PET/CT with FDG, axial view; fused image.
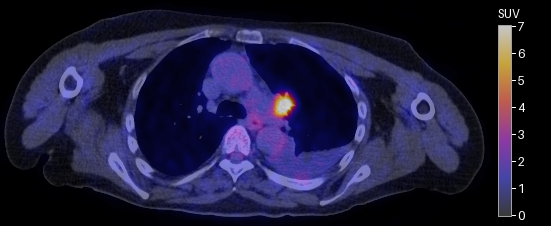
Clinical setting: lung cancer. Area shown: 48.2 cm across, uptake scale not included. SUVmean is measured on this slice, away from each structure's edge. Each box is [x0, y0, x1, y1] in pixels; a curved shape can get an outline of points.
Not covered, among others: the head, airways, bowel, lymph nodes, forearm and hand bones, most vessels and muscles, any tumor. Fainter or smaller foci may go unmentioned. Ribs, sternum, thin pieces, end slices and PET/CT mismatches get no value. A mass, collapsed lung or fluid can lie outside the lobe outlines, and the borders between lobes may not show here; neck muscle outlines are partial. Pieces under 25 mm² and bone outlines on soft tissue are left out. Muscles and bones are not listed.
Chest.
| Structure | Location | Uptake |
|---|---|---|
| right lower lobe | outline 231,118 234,123 223,132 216,148 194,168 166,174 149,160 178,144 199,139 | SUVmean 0.7 |
| left upper lobe | [246, 44, 356, 152] | SUVmean 0.5 |
| right upper lobe | [135, 38, 230, 158] | SUVmean 0.5 |
| aorta | [212, 52, 251, 92] and [257, 126, 285, 152] | SUVmean 1.7 |
| pulmonary artery | [251, 93, 283, 125] | - |
There is a focus of increased uptake in the left lung field, in or next to the left upper lobe (peak above SUV 7, the top of the scale), at [274, 92, 295, 116].